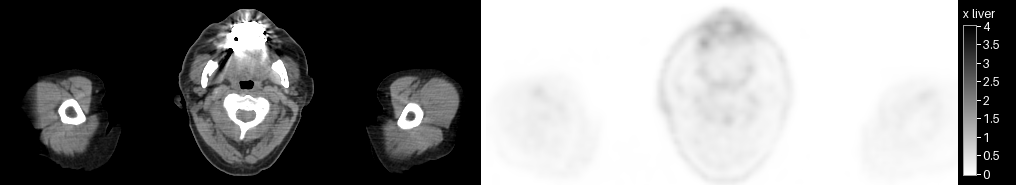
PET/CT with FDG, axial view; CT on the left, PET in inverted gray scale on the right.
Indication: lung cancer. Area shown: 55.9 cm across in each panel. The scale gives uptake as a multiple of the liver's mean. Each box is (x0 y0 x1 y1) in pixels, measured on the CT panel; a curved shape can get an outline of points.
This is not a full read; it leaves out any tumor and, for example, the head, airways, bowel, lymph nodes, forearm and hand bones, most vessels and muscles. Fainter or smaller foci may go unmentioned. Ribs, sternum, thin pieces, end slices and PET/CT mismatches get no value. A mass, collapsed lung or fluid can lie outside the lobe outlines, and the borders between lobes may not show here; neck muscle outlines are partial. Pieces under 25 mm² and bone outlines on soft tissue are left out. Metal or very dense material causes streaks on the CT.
Level of the upper cervical spine.
On this slice:
Left humerus: (397 103 422 128); mean uptake 0.2 times the liver's
Right humerus: (59 99 84 124); mean uptake 0.3 times the liver's
Cervical vertebra: (225 95 268 137); mean uptake 0.3 times the liver's